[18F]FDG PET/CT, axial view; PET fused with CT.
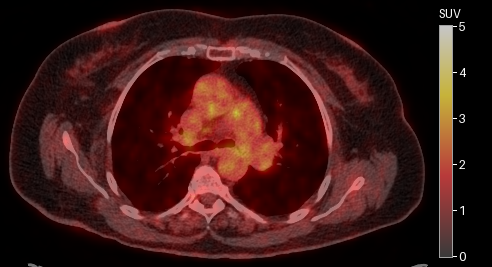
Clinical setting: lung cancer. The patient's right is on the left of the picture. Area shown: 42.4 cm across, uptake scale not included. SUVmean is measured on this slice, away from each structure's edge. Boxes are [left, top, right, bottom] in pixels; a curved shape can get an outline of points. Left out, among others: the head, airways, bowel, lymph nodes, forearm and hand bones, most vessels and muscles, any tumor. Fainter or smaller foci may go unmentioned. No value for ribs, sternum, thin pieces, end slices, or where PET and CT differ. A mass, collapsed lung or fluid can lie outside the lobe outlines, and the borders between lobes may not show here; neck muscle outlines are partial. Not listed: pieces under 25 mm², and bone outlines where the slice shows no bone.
The slice passes through the chest.
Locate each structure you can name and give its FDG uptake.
Lower lobe of the left lung, [233, 168, 305, 214], mean SUV 0.8. The lower lobe of the right lung is at [141, 181, 188, 209]. The upper lobe of the left lung is at [238, 61, 326, 198], mean SUV 0.7. The upper lobe of the right lung is at [112, 58, 217, 207], mean SUV 0.7. Aorta, [193, 74, 231, 115] and [218, 150, 248, 180], mean SUV 2.3. Pulmonary artery, [220, 98, 269, 167], mean SUV 2.2. Left paraspinal muscles [213, 213, 251, 232]: mean SUV 0.8. The right paraspinal muscles are at [170, 213, 203, 232], mean SUV 1.1. Left scapula: [313, 177, 363, 219]. The right scapula is at [63, 132, 107, 196]. Sternum at [205, 46, 237, 60]. The vertebrae (parts of two levels) are at [192, 167, 223, 194] and [213, 200, 223, 206] and [191, 201, 202, 207] and [192, 207, 222, 221] and [229, 210, 235, 215], mean SUV 1.5. Right ribs: outline 158,53 161,58 139,73 126,91 115,116 111,138 107,141 109,122 121,94 135,74 and [107, 173, 117, 194] and [161, 187, 194, 216] and [121, 205, 143, 218]. Left ribs: outline 284,58 302,73 319,96 331,128 331,147 327,143 326,127 317,99 306,82 282,63 and [315, 176, 329, 201] and outline 225,187 236,201 259,216 262,221 247,217 227,202 222,196 and [286, 210, 308, 223].